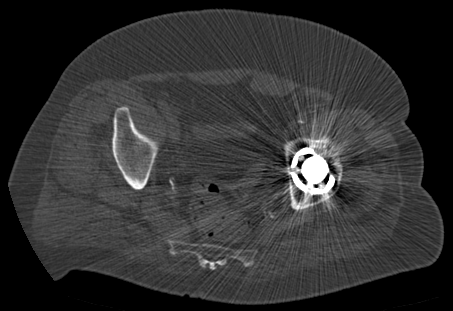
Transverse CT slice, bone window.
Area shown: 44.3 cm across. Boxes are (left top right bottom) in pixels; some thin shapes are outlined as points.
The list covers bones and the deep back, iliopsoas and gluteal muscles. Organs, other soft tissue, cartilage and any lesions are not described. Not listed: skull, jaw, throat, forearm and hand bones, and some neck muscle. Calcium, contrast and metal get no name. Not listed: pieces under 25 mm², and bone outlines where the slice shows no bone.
Pelvis.
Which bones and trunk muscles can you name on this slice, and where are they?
Anatomy:
- Left pelvic bone: (283 129 339 212)
- Right iliac bone: (112 106 159 190)
- Sacrum: (167 239 256 268)
- Left femur: (299 154 331 185)
- Left gluteus maximus: (260 220 391 276)
- Right gluteus maximus: (35 188 166 267)
- Right gluteus medius: (54 111 119 199)
- Right gluteus minimus: (89 103 117 175)
- Left iliopsoas muscle: (318 116 354 128)
- Right iliopsoas muscle: (109 85 163 138)